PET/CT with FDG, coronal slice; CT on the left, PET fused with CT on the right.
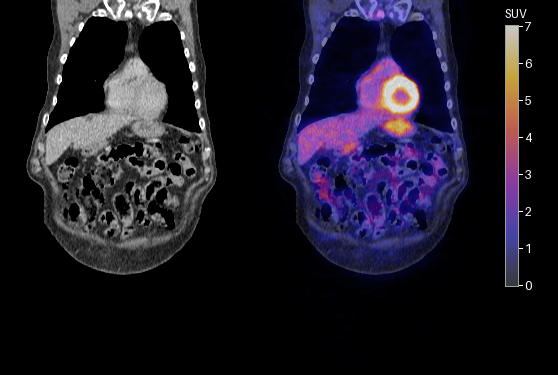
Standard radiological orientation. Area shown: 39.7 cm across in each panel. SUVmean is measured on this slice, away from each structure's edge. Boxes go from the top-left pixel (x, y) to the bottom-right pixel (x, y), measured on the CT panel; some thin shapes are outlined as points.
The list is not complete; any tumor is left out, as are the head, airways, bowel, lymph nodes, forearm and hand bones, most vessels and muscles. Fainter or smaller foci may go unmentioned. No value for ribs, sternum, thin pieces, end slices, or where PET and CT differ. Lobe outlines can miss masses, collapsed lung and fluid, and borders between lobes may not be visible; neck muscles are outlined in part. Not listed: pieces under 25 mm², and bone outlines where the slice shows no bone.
The plane lies in the front part of the trunk.
The liver is at (45, 114) to (133, 164), SUVmean 2.7. Left lower lobe at (184, 127) to (199, 130). Right middle lobe (46, 66) to (112, 130): SUVmean 0.5. The left upper lobe is at (138, 22) to (198, 126), SUVmean 0.5. The right upper lobe is at (64, 17) to (126, 66), SUVmean 0.3. Stomach (133, 122) to (164, 138) and (81, 141) to (105, 156): SUVmean 4.2. Left thyroid lobe at (133, 0) to (138, 1). Myocardium (131, 77) to (168, 119): SUVmean 6.8. Left ventricle, (139, 82) to (163, 113), SUVmean 5.4. Right ventricle (108, 60) to (152, 115): SUVmean 3.0. The left clavicle is at (142, 0) to (158, 20), SUVmean 1.2. Right clavicle, (104, 0) to (124, 18), SUVmean 1.3. Sternum at (125, 11) to (131, 16). Right ribs: (92, 9) to (105, 16) and (79, 22) to (83, 31) and (70, 37) to (74, 46) and (60, 54) to (66, 63) and (57, 75) to (61, 83) and (53, 96) to (56, 104) and (43, 114) to (48, 125). The left ribs are at (161, 13) to (170, 20) and (181, 32) to (183, 38) and (184, 49) to (188, 57) and (189, 62) to (194, 70) and (192, 82) to (196, 91) and (195, 99) to (199, 108) and (199, 118) to (203, 128) and (205, 148) to (208, 151).